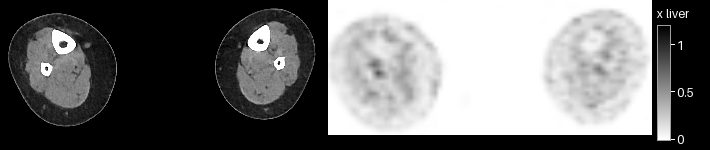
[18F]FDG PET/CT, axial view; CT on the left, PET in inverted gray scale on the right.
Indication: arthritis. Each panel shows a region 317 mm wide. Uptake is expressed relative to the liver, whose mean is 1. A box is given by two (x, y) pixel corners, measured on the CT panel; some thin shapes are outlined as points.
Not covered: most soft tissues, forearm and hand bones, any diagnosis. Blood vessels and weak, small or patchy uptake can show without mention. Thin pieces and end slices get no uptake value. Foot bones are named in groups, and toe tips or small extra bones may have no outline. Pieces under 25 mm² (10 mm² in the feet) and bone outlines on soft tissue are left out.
Lower legs.
[{"structure": "left fibula", "location": "(274, 56)-(284, 69)"}, {"structure": "right fibula", "location": "(41, 63)-(52, 75)"}, {"structure": "left tibia", "location": "(248, 24)-(270, 52)", "uptake": "about 0.1 x liver"}, {"structure": "right tibia", "location": "(51, 29)-(75, 54)", "uptake": "about 0.3 x liver"}]